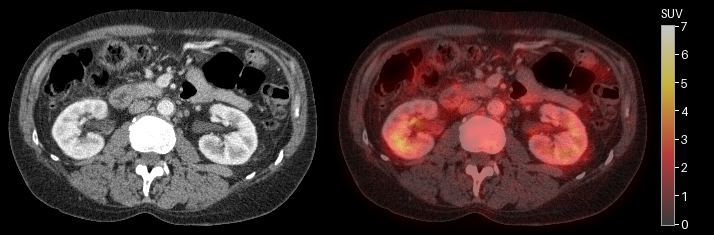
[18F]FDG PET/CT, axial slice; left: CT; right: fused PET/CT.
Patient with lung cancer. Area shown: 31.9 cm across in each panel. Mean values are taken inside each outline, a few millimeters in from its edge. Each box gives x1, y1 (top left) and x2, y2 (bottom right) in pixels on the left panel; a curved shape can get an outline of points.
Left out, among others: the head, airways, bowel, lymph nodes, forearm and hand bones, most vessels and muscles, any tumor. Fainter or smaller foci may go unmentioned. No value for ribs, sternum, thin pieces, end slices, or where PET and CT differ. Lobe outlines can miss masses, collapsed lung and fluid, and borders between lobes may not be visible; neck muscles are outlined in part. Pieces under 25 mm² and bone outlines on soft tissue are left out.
Abdominal level.
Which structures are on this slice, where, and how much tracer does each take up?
Left kidney x1=199 y1=104 x2=257 y2=165: SUVmean 2.7. The right kidney is at x1=51 y1=99 x2=106 y2=158, SUVmean 2.6. Pancreas, x1=131 y1=81 x2=163 y2=95, SUVmean 1.5. Stomach: x1=199 y1=50 x2=206 y2=57. Aorta, x1=157 y1=99 x2=173 y2=115, SUVmean 2.3. Inferior vena cava: x1=130 y1=101 x2=149 y2=112. Left deep back muscles, x1=154 y1=172 x2=224 y2=206, SUVmean 0.7. The right deep back muscles are at x1=74 y1=166 x2=140 y2=203, SUVmean 0.6. Left psoas, x1=177 y1=133 x2=198 y2=161, SUVmean 0.8. The right psoas is at x1=105 y1=126 x2=127 y2=155, SUVmean 0.9. The vertebra is at x1=131 y1=117 x2=174 y2=152 and outline 137,166 146,167 146,171 149,174 151,170 157,167 160,167 163,172 150,181 146,195 144,193 144,178 136,172. Right rib at x1=33 y1=130 x2=38 y2=143. Left ribs: x1=274 y1=150 x2=283 y2=163 and x1=247 y1=173 x2=253 y2=178.
Increased uptake in or close to the right kidney lies at x1=66 y1=139 x2=70 y2=145; peak SUV 4.3 in this picture.